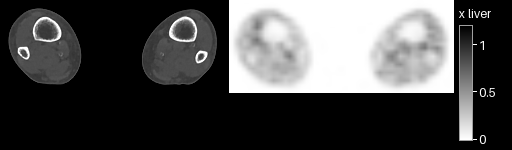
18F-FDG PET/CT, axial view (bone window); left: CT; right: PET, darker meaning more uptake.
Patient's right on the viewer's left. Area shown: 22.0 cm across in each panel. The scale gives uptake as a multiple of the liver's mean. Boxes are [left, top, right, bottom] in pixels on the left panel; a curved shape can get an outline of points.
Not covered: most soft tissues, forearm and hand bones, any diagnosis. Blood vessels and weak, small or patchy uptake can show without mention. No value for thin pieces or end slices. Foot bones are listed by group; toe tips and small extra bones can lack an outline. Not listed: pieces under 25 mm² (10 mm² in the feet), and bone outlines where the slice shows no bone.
Lower legs.
| Structure | Location | Uptake |
|---|---|---|
| left fibula | [196, 50, 207, 63] | - |
| right fibula | [18, 45, 29, 58] | - |
| left tibia | [170, 15, 198, 41] | mean uptake 0.1 times the liver's |
| right tibia | [33, 16, 61, 41] | mean uptake 0.1 times the liver's |